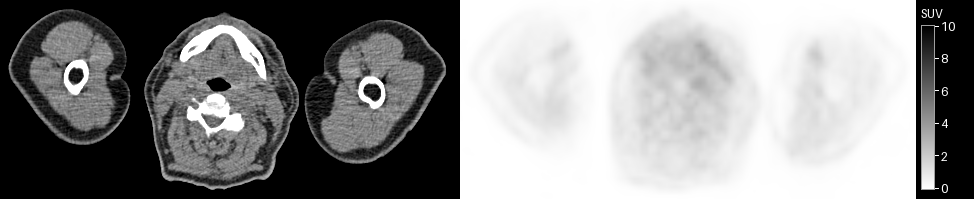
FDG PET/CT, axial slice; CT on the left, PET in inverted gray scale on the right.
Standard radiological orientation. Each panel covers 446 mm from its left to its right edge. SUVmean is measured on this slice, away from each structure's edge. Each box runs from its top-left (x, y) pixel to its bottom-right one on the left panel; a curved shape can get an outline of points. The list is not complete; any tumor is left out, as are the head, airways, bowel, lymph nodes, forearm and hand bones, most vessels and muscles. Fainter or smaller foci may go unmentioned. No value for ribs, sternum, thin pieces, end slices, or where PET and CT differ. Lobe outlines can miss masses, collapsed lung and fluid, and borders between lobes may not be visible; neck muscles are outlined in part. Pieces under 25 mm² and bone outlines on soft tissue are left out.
Level of the middle cervical spine.
Left humerus (359, 76) to (384, 108): SUVmean about 0.5. Right humerus, (64, 59) to (88, 94), SUVmean about 0.5. Cervical vertebrae (parts of two levels) at (207, 94) to (225, 105) and (187, 102) to (243, 135).